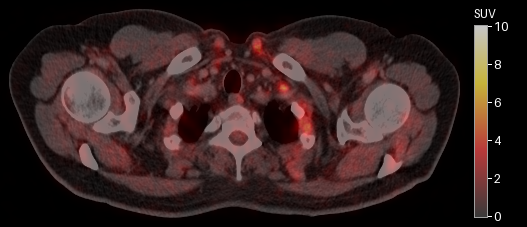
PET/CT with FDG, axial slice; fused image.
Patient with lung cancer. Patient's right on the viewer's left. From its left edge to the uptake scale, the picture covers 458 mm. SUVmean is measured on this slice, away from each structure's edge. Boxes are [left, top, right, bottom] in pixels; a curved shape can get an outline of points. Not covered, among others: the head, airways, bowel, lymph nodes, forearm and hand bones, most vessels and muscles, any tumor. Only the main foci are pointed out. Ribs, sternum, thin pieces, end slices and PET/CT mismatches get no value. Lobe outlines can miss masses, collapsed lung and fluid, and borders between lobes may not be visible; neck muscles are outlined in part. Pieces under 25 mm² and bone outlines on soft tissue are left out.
The slice passes through the thoracic inlet.
[{"structure": "upper lobe of the left lung", "location": "[267, 105, 294, 141]"}, {"structure": "upper lobe of the right lung", "location": "[179, 109, 206, 138]"}, {"structure": "left paraspinal muscles", "location": "[244, 149, 278, 175]", "uptake": "mean SUV 0.8"}, {"structure": "right paraspinal muscles", "location": "[198, 147, 232, 172]", "uptake": "mean SUV 0.9"}, {"structure": "left clavicle", "location": "[273, 54, 305, 81]", "uptake": "mean SUV 0.8"}, {"structure": "right clavicle", "location": "[167, 47, 201, 76]", "uptake": "mean SUV 0.6"}, {"structure": "left humerus", "location": "[364, 83, 410, 134]", "uptake": "mean SUV 0.5"}, {"structure": "right humerus", "location": "[61, 71, 110, 124]", "uptake": "mean SUV 0.5"}, {"structure": "left scapula", "location": "[337, 110, 387, 144] and [378, 155, 400, 177]", "uptake": "mean SUV 0.9"}, {"structure": "right scapula", "location": "[88, 93, 138, 135] and [79, 144, 97, 169]", "uptake": "mean SUV 0.8"}, {"structure": "vertebrae (parts of two levels)", "location": "[220, 106, 247, 117] and outline 248,117 261,145 242,155 237,179 234,155 224,146 205,143 222,131 222,124", "uptake": "mean SUV 1.0"}, {"structure": "right ribs", "location": "[170, 104, 181, 118] and [205, 118, 219, 131] and [164, 136, 180, 149]"}, {"structure": "left ribs", "location": "[291, 104, 303, 117] and [301, 135, 314, 148]"}]
A focus of increased uptake lies in the lower neck or upper chest, left of the midline, at [279, 84, 287, 91]; SUV up to 5.1 here. There is a focus of increased uptake in the lower neck or upper chest, left of the midline (SUV up to 4.6 here), at [254, 43, 261, 52]. There is a focus of increased uptake in the lower neck or upper chest, left of the midline, next to a left rib (SUV up to 4.5 here), at [299, 109, 310, 134].